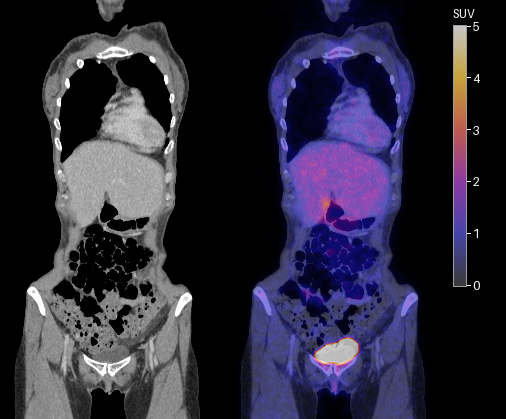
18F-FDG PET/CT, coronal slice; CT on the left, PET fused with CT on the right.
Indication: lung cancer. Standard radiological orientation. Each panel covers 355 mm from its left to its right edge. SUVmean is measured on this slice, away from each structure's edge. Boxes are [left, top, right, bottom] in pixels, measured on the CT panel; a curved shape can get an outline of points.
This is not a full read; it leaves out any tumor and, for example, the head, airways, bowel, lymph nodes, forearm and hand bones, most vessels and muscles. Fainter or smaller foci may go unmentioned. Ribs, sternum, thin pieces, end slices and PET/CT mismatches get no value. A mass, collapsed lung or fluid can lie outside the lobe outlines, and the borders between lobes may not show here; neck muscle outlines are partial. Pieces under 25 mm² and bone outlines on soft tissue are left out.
The plane lies in the front part of the trunk.
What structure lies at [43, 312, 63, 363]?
Right iliopsoas, SUVmean about 0.6.
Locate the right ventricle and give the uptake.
At [106, 93, 153, 151]; SUVmean about 1.2, below the liver.
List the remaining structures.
Left upper lobe: [117, 53, 170, 130] and [166, 139, 167, 143]; SUVmean about 0.3, well below the liver
Right pubic bone: [83, 355, 106, 374]; SUVmean about 1.8
Left ventricle: [149, 125, 159, 140]
Left ilium: [175, 292, 190, 315]; SUVmean about 1.3
Urinary bladder: [94, 350, 125, 361]; peak over SUV 5, where the scale ends
Left iliopsoas: [156, 307, 175, 363]; SUVmean about 0.6
Right middle lobe: [60, 89, 108, 128]; SUVmean about 0.3, well below the liver
Right external iliac or femoral artery: [62, 334, 68, 367]
Left ribs: [149, 56, 154, 61] and [163, 75, 167, 83] and [170, 94, 173, 101] and [170, 116, 174, 125] and [164, 140, 172, 152]
Right ilium: outline 30,286 33,286 36,289 40,297 40,301 42,302 42,307 44,308 44,314 41,314 34,297 27,292 27,289; SUVmean about 1.3
Right external iliac or femoral vein: [67, 340, 73, 362]
Myocardium: [141, 117, 165, 146]
Stomach: [107, 215, 150, 232]; SUVmean about 1.4, below the liver
Left external iliac or femoral artery: [149, 338, 153, 354]
Liver: [63, 141, 162, 223]; SUVmean about 1.7
Right lower lobe: [60, 121, 94, 159]; SUVmean about 0.3, well below the liver
Sternum: [99, 46, 126, 58]
Left pubic bone: [107, 357, 129, 375]; SUVmean about 1.8
Left gluteus minimus: [182, 308, 184, 313]
Right gluteus medius: [27, 313, 30, 326]
Right gluteus minimus: [31, 300, 38, 329]
Right atrium: [102, 102, 109, 118]
Left femoral artery: [154, 355, 156, 362]
Left external iliac or femoral vein: [144, 344, 150, 363]
Right ribs: [77, 59, 83, 66] and [65, 79, 69, 86] and [57, 98, 60, 105] and [54, 119, 60, 128] and [55, 138, 61, 148]
Right upper lobe: [68, 59, 116, 96]; SUVmean about 0.3, well below the liver
Increased uptake in or close to the urinary bladder lies at [89, 338, 131, 362]; peak over SUV 5, where the scale ends.